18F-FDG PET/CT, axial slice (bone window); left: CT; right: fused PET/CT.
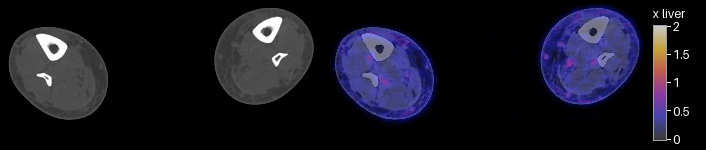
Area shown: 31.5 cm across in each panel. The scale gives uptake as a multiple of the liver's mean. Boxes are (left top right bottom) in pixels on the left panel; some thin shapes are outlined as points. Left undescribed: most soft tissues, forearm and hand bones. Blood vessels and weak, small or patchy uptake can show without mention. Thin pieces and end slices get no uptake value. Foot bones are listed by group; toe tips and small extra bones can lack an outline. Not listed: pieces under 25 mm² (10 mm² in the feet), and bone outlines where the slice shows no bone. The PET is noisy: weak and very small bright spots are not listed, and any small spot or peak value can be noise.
The slice passes through the lower legs.
[{"structure": "left fibula", "location": "(272 52 287 65)"}, {"structure": "right fibula", "location": "(37 72 52 85)"}, {"structure": "left tibia", "location": "(252 16 282 44)", "uptake": "about 0.1 x liver"}, {"structure": "right tibia", "location": "(36 33 67 61)", "uptake": "about 0.1 x liver"}]